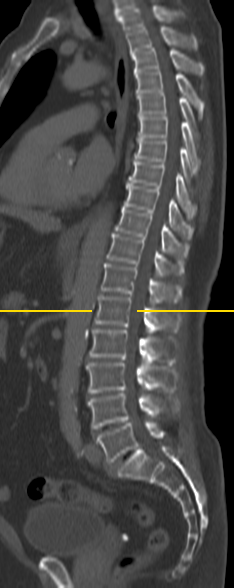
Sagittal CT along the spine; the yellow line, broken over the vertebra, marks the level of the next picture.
The line crosses the L1 vertebral body.
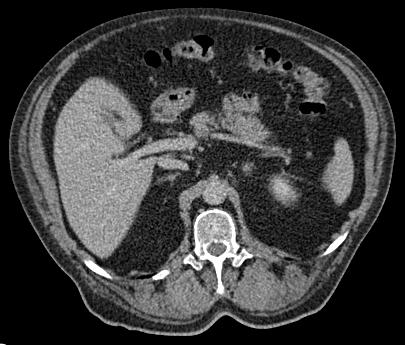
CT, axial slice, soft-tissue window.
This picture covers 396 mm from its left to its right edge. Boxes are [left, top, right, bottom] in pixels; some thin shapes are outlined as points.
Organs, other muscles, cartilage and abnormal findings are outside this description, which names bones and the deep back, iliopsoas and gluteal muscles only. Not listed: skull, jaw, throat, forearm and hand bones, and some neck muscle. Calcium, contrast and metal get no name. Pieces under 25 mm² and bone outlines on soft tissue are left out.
L1 vertebra at outline 213,209 231,217 237,245 235,253 240,254 243,249 252,255 238,265 233,265 234,256 221,261 221,293 216,291 218,277 213,261 201,259 195,251 196,218 and [184, 255, 201, 268]. Left 11th rib at [325, 231, 348, 253]. The right 11th rib is at [84, 260, 109, 277]. Right 12th rib at [152, 271, 167, 279]. Left deep back muscles at [225, 258, 304, 308]. Right deep back muscles: [135, 271, 214, 314].